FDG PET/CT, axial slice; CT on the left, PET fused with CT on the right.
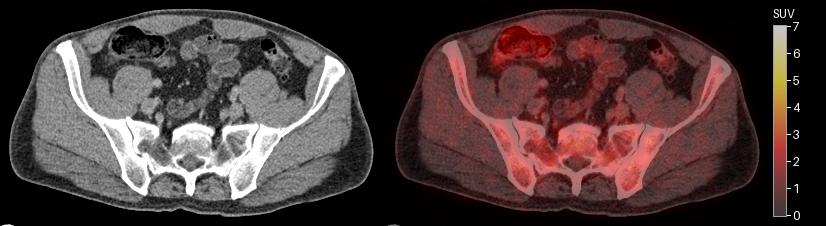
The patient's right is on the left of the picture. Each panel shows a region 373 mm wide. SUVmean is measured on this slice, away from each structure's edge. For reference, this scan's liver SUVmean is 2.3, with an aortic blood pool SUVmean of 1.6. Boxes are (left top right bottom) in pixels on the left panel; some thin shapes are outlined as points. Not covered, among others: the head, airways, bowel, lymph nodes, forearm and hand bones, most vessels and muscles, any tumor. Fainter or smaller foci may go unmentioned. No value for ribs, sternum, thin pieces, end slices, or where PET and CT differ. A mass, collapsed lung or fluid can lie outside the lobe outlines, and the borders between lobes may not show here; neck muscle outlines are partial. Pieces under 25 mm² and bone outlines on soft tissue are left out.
Pelvis.
| Structure | Location | Uptake |
|---|---|---|
| left iliac artery | (231 85 238 95) | - |
| right iliac artery | (153 79 161 86) | - |
| left iliac vein | (228 102 243 118) | - |
| right iliac vein | (141 98 153 112) | - |
| left deep back muscles | (198 178 226 200) | SUVmean about 0.6 |
| right deep back muscles | (151 176 183 197) | SUVmean about 0.8 |
| left gluteus maximus | (254 159 332 200) | SUVmean about 0.7 |
| right gluteus maximus | outline 36,141 103,170 123,184 126,195 114,197 105,194 45,168 34,155 | SUVmean about 0.6 |
| left gluteus medius | outline 339,87 344,87 349,96 347,131 343,140 335,148 311,155 273,174 265,174 265,164 281,142 315,121 327,109 | SUVmean about 0.8 |
| right gluteus medius | (34 70 115 165) | SUVmean about 0.9 |
| right gluteus minimus | outline 54,59 63,65 67,89 84,117 65,108 57,95 | SUVmean about 0.8 |
| left iliopsoas | (239 65 321 124) | SUVmean about 0.9 |
| right iliopsoas | (81 58 149 117) | SUVmean about 0.9 |
| left ilium | outline 325,56 337,59 343,65 343,74 332,85 320,108 273,145 258,170 255,188 241,197 231,197 231,169 250,151 259,127 284,127 304,115 315,101 | SUVmean about 2.1 |
| right ilium | outline 65,41 72,45 80,69 81,86 93,108 111,119 129,119 126,126 133,151 143,159 149,176 144,194 131,188 122,178 121,164 110,139 101,125 74,100 64,59 57,51 57,45 | SUVmean about 2.0 |
| sacrum | (128 121 255 194) | SUVmean about 2.1 |